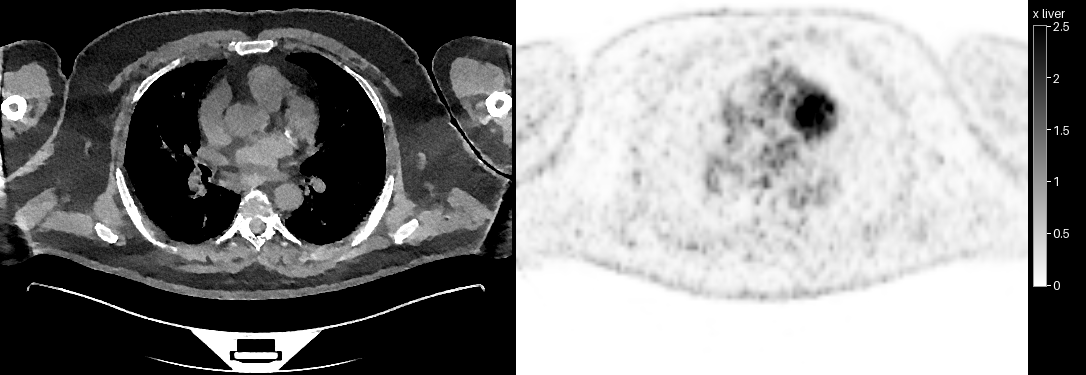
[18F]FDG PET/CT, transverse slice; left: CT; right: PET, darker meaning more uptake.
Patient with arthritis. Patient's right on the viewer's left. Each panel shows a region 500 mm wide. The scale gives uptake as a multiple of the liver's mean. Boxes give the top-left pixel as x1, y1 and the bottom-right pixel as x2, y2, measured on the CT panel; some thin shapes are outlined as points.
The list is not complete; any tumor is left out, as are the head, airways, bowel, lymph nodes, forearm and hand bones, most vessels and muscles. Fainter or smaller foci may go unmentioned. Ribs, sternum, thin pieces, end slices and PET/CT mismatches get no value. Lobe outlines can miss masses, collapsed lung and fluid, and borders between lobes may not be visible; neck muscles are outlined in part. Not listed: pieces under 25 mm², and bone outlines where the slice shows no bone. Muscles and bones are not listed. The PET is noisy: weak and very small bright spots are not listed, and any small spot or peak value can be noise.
The slice passes through the chest.
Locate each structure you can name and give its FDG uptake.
| Structure | Location | Uptake |
|---|---|---|
| left lower lobe | x1=285 y1=157 x2=386 y2=244 | - |
| right lower lobe | x1=132 y1=169 x2=240 y2=244 | - |
| right middle lobe | x1=124 y1=60 x2=223 y2=176 | - |
| left upper lobe | x1=288 y1=53 x2=386 y2=176 | mean uptake 0.2 times the liver's |
| right upper lobe | outline 204,60 214,61 201,67 182,84 146,92 161,74 | - |
| myocardium | x1=278 y1=94 x2=320 y2=140 | mean uptake 2.5 times the liver's |
| left atrium | x1=235 y1=135 x2=290 y2=177 | mean uptake 1.1 times the liver's |
| right atrium | x1=198 y1=91 x2=225 y2=137 | mean uptake 0.9 times the liver's |
| right ventricle | x1=244 y1=66 x2=291 y2=110 | mean uptake 1.1 times the liver's |
| aorta | x1=226 y1=103 x2=261 y2=135 and x1=275 y1=183 x2=303 y2=210 | mean uptake 0.8 times the liver's |